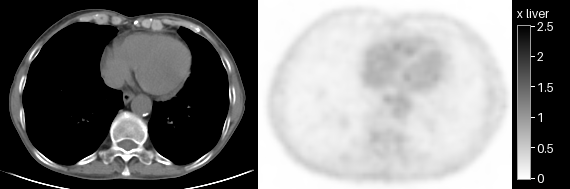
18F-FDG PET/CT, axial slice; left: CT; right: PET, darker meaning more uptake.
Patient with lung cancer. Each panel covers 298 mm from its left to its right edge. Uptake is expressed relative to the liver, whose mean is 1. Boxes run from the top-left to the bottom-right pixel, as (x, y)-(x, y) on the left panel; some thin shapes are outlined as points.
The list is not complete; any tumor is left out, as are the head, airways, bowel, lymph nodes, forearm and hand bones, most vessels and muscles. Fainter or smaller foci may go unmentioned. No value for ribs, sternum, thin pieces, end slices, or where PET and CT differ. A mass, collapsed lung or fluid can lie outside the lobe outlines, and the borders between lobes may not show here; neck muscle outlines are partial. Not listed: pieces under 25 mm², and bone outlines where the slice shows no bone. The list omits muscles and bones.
Thoracic level.
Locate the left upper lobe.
At (179, 27)-(219, 65).
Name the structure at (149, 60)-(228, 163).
Left lower lobe, mean uptake 0.2 times the liver's.
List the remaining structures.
Left ventricle: (144, 45)-(187, 90); mean uptake 0.7 times the liver's
Aorta: (131, 95)-(151, 115); mean uptake 0.7 times the liver's
Right lower lobe: (23, 69)-(122, 163); mean uptake 0.2 times the liver's
Myocardium: outline (174, 39) (189, 46) (193, 57) (191, 72) (177, 93) (161, 98) (140, 81) (138, 66) (153, 50)
Right ventricle: (117, 33)-(174, 66); mean uptake 0.7 times the liver's
Right middle lobe: (28, 23)-(116, 75); mean uptake 0.2 times the liver's
Right atrium: (100, 48)-(134, 86); mean uptake 0.7 times the liver's